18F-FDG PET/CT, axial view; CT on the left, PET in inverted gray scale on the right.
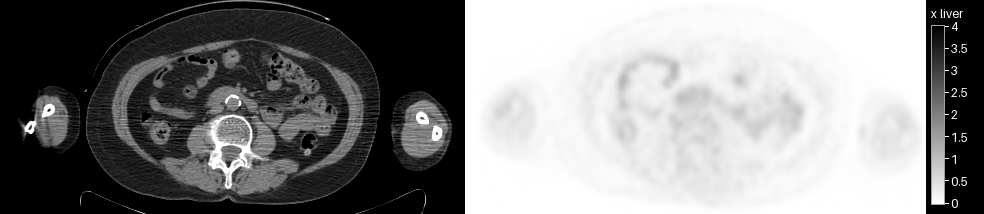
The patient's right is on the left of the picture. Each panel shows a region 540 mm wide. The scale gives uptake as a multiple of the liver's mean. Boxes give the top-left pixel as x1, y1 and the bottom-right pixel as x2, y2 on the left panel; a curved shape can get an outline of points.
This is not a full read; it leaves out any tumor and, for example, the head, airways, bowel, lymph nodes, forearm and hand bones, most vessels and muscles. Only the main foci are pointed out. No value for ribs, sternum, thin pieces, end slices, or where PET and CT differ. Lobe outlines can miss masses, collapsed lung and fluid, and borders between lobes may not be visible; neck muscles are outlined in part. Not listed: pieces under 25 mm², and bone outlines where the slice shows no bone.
Abdominal level.
Anatomy and uptake:
Aorta: x1=225 y1=95 x2=240 y2=110
Inferior vena cava: x1=210 y1=104 x2=223 y2=113
Left deep back muscles: x1=235 y1=163 x2=281 y2=193; mean uptake 0.3 times the liver's
Right deep back muscles: x1=173 y1=163 x2=221 y2=190; mean uptake 0.3 times the liver's
Left psoas: x1=254 y1=120 x2=273 y2=154; mean uptake 0.3 times the liver's
Right psoas: x1=188 y1=125 x2=206 y2=153; mean uptake 0.4 times the liver's
Vertebrae (parts of two levels): x1=208 y1=115 x2=264 y2=167 and outline 219,159 227,168 237,159 240,159 244,165 238,166 231,172 229,187 225,186 226,176 223,170 219,167 214,168 215,162; mean uptake 0.6 times the liver's